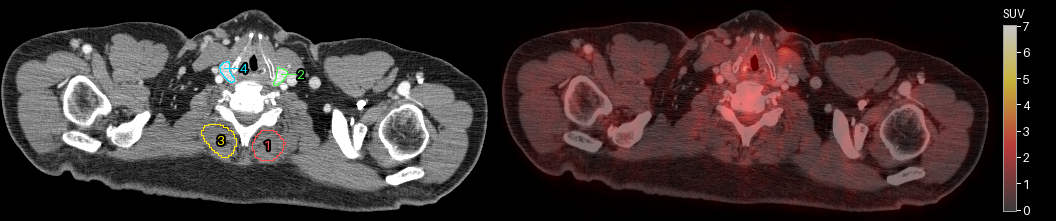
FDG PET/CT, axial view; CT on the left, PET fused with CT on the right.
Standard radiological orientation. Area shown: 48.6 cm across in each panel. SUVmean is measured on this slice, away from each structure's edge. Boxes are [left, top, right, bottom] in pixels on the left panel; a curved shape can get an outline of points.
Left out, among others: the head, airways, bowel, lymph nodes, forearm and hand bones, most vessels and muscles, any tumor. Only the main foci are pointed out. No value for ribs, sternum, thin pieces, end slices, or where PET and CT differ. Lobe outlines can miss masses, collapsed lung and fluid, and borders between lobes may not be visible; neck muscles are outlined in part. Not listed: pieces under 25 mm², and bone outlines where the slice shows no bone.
Level of the lower cervical spine.
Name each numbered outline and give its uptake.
1: left deep back muscles (part), SUVmean about 0.9
2: left thyroid lobe
3: right deep back muscles (part), SUVmean about 0.8
4: right thyroid lobe
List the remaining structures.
Left clavicle: [333, 111, 362, 159]; SUVmean about 1.0
Right clavicle: [107, 112, 149, 146]; SUVmean about 1.0
Left humerus: [379, 104, 428, 159]; SUVmean about 0.5
Right humerus: [64, 76, 110, 129]; SUVmean about 0.8
Left scapula: [387, 166, 422, 184] and [351, 124, 365, 153]; SUVmean about 0.8
Right scapula: [64, 128, 99, 152]; SUVmean about 0.4
Cervical vertebrae (parts of two levels): [219, 84, 277, 111] and outline 216,106 228,109 244,127 257,123 270,110 281,111 272,125 259,126 249,136 248,143 242,145 235,126 222,117; SUVmean about 2.0